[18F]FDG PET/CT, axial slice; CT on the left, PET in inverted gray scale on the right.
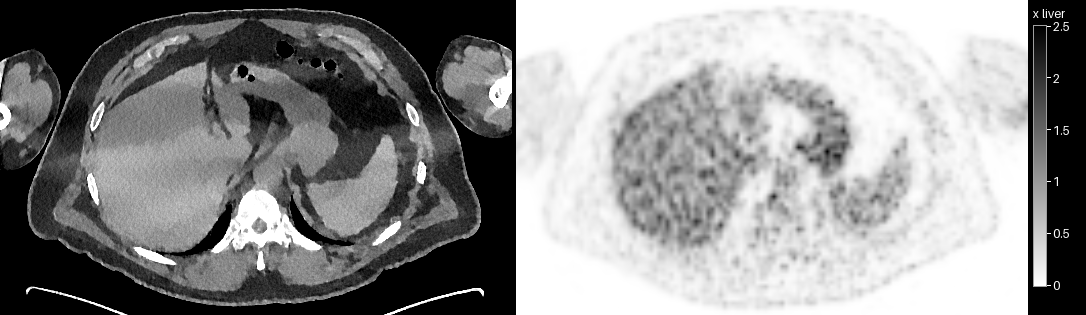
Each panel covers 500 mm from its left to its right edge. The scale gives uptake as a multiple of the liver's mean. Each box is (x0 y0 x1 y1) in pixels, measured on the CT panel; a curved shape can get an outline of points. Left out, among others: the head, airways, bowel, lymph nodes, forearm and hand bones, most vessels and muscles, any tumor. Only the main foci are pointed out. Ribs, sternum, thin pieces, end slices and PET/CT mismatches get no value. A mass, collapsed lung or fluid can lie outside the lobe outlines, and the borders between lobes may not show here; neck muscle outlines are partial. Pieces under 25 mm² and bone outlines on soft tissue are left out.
Lower chest and upper abdomen.
The liver is at (93 63 251 251), mean uptake on this slice 1.0 times the whole liver's mean. Lower lobe of the left lung at outline 290,202 294,204 304,223 324,241 313,240 299,231 293,220. Lower lobe of the right lung at outline 229,207 231,212 223,235 209,248 187,252 197,247 213,231. The spleen is at (308 135 398 235), about 0.8 x liver. Stomach with its contents, (226 61 337 175), about 1.0 x liver; within 1 cm of its outline or inside it: peak above the display maximum of 2.5 x liver. Aorta (253 159 283 188): about 0.8 x liver. The IVC is at (227 158 241 172). Portal or splenic vein: (212 124 220 135). The left paraspinal muscles are at (266 245 339 281), about 0.3 x liver. The right paraspinal muscles are at (186 247 254 286), about 0.3 x liver. Left humerus, (490 72 511 106), about 0.3 x liver. The right humerus is at (0 103 9 129). Vertebrae (parts of two levels), (232 190 290 249) and (257 251 263 269), about 0.7 x liver. Right ribs at (91 102 103 130) and (87 174 97 204) and outline 234,219 238,224 238,231 222,249 214,252 212,250 215,245 224,237 and (135 247 174 264). Left ribs: (406 104 417 124) and (417 162 425 183) and outline 284,216 298,233 319,245 319,249 309,249 294,241 281,226 and (372 222 399 244).